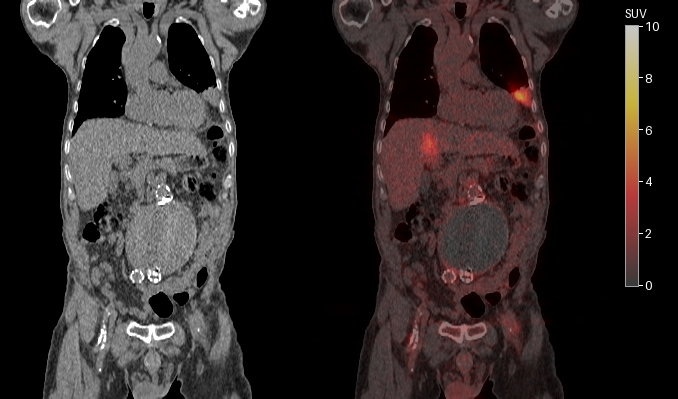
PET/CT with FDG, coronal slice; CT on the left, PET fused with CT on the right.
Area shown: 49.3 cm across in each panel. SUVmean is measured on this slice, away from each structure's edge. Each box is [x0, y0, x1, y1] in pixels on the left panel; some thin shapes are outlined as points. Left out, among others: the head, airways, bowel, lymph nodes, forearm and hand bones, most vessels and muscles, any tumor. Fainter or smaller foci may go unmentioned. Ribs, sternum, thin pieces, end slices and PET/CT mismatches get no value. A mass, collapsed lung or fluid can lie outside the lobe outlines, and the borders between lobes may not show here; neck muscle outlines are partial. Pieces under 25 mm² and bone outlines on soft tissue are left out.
The plane lies in the middle of the trunk.
Gallbladder [109, 172, 117, 190]: SUVmean 0.5. Liver [69, 118, 205, 211]: SUVmean 1.2. Right middle lobe [74, 88, 125, 126]: SUVmean 0.3. The left upper lobe is at [167, 24, 214, 89], SUVmean 0.3. Right upper lobe, [81, 26, 125, 89], SUVmean 0.2. Pancreas [129, 159, 175, 186]: SUVmean 1.0. The stomach is at [173, 154, 208, 171], SUVmean 0.9. Left thyroid lobe: [154, 0, 159, 16]. Right thyroid lobe: [134, 0, 141, 10]. Myocardium outline 180,88 194,90 204,103 205,119 202,125 197,128 179,128 167,123 163,117 162,112 166,112 181,124 194,124 198,121 199,103 193,95 182,93 181,95 171,96 175,90: SUVmean 0.7. Right atrium, [124, 94, 157, 125], SUVmean 0.9. The left ventricle is at [161, 94, 198, 123], SUVmean 0.8. Right ventricle: [154, 116, 166, 125]. The aorta is at [127, 37, 160, 102] and [159, 185, 166, 192], SUVmean 0.9. The left external iliac or femoral artery is at [195, 309, 204, 332]. The right iliac artery is at [130, 270, 142, 282], SUVmean 1.2. Right femoral artery at [98, 326, 105, 347]. Right external iliac or femoral artery at [104, 302, 113, 317]. The left femoral vein is at [187, 315, 197, 336], SUVmean 1.2. The right external iliac or femoral vein is at [109, 309, 116, 334]. The portal and splenic vein is at [113, 155, 131, 166], SUVmean 1.5. Pulmonary artery, [147, 62, 166, 81], SUVmean 1.0. Right iliopsoas [76, 290, 101, 342]: SUVmean 0.5. Left pubic bone, [152, 322, 174, 342], SUVmean 1.1. The right pubic bone is at [126, 320, 151, 342], SUVmean 1.3. Left humerus [234, 0, 259, 18]: SUVmean 0.3. Right humerus, [27, 0, 60, 27], SUVmean 0.2. Right scapula at [69, 0, 78, 5]. The right ribs are at [106, 19, 117, 25] and [93, 37, 97, 46] and [82, 58, 85, 66] and [77, 81, 80, 89] and [74, 101, 76, 111] and [69, 120, 72, 130] and [65, 140, 68, 153] and [65, 165, 69, 179]. Left ribs at [176, 17, 189, 23] and [198, 36, 202, 42] and [210, 56, 212, 66] and [217, 79, 220, 89] and [220, 101, 223, 111] and [226, 122, 230, 132] and [229, 142, 233, 154].
There is a focus of increased uptake in the chest, left of the midline, next to the myocardium (peak SUV 6.1 in this picture), at [198, 86, 217, 104].
There is also increased uptake at [115, 140, 119, 145] (peak SUV 4.5 in this picture).